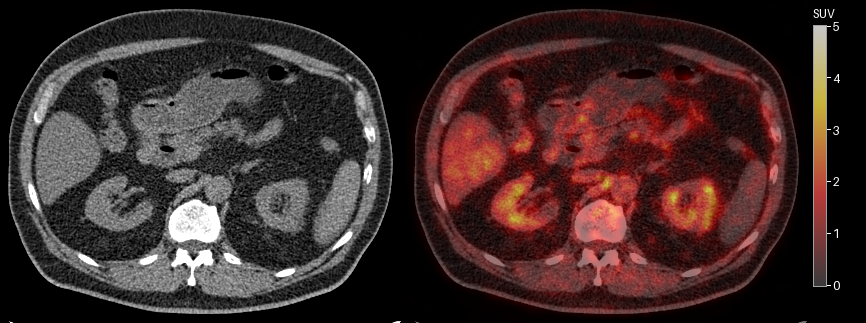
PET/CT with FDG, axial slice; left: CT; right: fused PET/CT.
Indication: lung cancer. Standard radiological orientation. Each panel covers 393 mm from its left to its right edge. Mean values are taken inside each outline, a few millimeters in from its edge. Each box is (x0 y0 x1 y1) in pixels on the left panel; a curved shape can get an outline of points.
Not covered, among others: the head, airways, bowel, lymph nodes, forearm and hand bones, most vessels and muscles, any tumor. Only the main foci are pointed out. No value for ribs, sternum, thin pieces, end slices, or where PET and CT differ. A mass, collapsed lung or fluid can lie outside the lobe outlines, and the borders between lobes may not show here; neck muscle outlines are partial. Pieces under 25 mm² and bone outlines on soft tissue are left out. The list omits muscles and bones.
Abdominal level.
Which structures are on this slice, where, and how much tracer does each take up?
[{"structure": "left adrenal gland", "location": "(240 160 259 172)"}, {"structure": "left kidney", "location": "(255 179 308 232)", "uptake": "SUVmean 2.1, above the liver"}, {"structure": "right kidney", "location": "(84 176 152 230)", "uptake": "SUVmean 2.2, above the liver"}, {"structure": "liver", "location": "(35 111 100 204)", "uptake": "SUVmean 1.7"}, {"structure": "pancreas", "location": "outline 232,119 240,123 242,139 237,135 210,135 192,151 191,155 196,158 169,167 158,164 158,157 172,150 172,146 164,142 167,137 181,131 197,131 204,126 212,128 217,122", "uptake": "SUVmean 1.4, below the liver"}, {"structure": "spleen", "location": "(314 162 359 242)"}, {"structure": "stomach", "location": "(133 68 259 132)", "uptake": "SUVmean 0.9, below the liver"}, {"structure": "aorta", "location": "(204 176 231 202)", "uptake": "SUVmean 1.6, similar to the liver"}, {"structure": "inferior vena cava", "location": "(167 168 191 182)"}, {"structure": "portal and splenic vein", "location": "(192 146 200 155)"}]